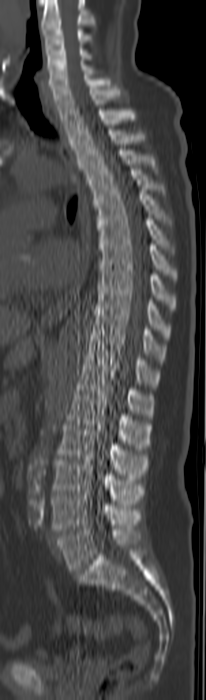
CT, curved sagittal reformat along the spine, bone window.
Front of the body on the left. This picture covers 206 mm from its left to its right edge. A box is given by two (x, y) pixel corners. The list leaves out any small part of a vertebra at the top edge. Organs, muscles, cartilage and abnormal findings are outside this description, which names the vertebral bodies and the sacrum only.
Vertebral levels from the top down:
- C2: (42, 0)-(60, 34) (only partly shown)
- C3: (45, 30)-(63, 46)
- C4: (48, 50)-(66, 64)
- C5: (49, 65)-(67, 81)
- C6: (53, 83)-(69, 96)
- C7: (58, 95)-(77, 116)
- T1: (65, 115)-(86, 140)
- T2: (75, 135)-(94, 159)
- T3: (83, 158)-(107, 176)
- T4: (90, 175)-(118, 199)
- T5: (98, 199)-(123, 219)
- T6: (100, 220)-(129, 244)
- T7: (102, 244)-(131, 264)
- T8: (101, 265)-(132, 289)
- T9: (98, 290)-(130, 314)
- T10: (94, 314)-(127, 339)
- T11: (87, 335)-(123, 369)
- T12: (78, 365)-(112, 394)
- L1: (70, 395)-(105, 425)
- L2: (59, 425)-(97, 456)
- L3: (55, 460)-(92, 489)
- L4: (52, 500)-(86, 529)
- L5: (60, 530)-(94, 566)
- Sacrum and coccyx: (78, 550)-(172, 679)